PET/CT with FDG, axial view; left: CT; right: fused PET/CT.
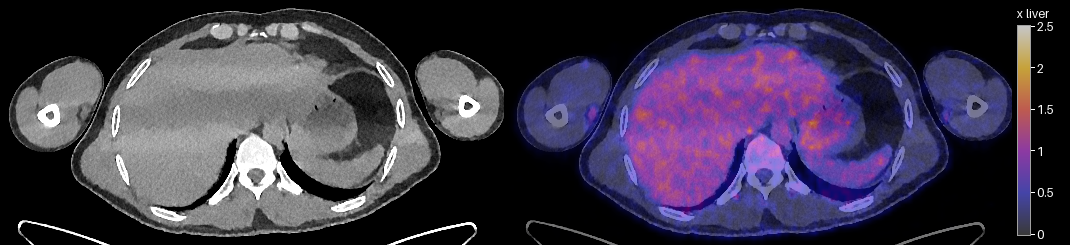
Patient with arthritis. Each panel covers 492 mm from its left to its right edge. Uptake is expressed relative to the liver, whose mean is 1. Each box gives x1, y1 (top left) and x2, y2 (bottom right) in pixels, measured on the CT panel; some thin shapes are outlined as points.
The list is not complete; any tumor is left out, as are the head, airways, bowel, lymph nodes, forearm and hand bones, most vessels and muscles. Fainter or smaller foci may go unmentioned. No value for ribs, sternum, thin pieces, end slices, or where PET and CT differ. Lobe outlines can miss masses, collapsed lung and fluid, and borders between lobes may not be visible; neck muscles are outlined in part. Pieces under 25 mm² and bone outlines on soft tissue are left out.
Level of the lung bases and upper abdomen.
| Structure | Location | Uptake |
|---|---|---|
| liver | x1=119 y1=42 x2=327 y2=205 | here 1.0 times the whole liver's mean |
| lower lobe of the left lung | outline 285,150 299,172 314,182 345,191 364,190 352,198 336,201 308,192 285,170 280,159 | - |
| lower lobe of the right lung | outline 233,143 233,158 226,178 209,198 198,205 193,205 202,197 207,196 221,181 227,165 228,151 | - |
| spleen | x1=291 y1=143 x2=384 y2=187 | about 0.8 x liver |
| stomach with its contents | x1=285 y1=87 x2=358 y2=156 | about 0.8 x liver |
| aorta | x1=262 y1=122 x2=284 y2=142 | about 0.9 x liver |
| IVC | x1=233 y1=126 x2=241 y2=133 | - |
| left paraspinal muscles | x1=261 y1=189 x2=320 y2=220 | about 0.2 x liver |
| right paraspinal muscles | x1=207 y1=189 x2=252 y2=222 | about 0.3 x liver |
| left humerus | x1=459 y1=96 x2=479 y2=118 | about 0.1 x liver |
| right humerus | x1=36 y1=103 x2=60 y2=127 | about 0.2 x liver |
| vertebrae (parts of two levels) | x1=236 y1=136 x2=281 y2=188 and x1=251 y1=186 x2=264 y2=199 | about 0.8 x liver |
| right ribs | x1=127 y1=60 x2=149 y2=88 and x1=112 y1=106 x2=118 y2=136 and x1=116 y1=155 x2=128 y2=184 and outline 233,164 237,168 237,173 232,180 230,191 214,204 206,205 226,180 and x1=152 y1=208 x2=185 y2=220 | - |
| left ribs | x1=377 y1=63 x2=392 y2=87 and x1=397 y1=100 x2=403 y2=127 and x1=381 y1=148 x2=396 y2=180 and outline 277,164 280,164 287,176 301,188 302,195 285,188 276,170 and x1=332 y1=197 x2=363 y2=211 | - |